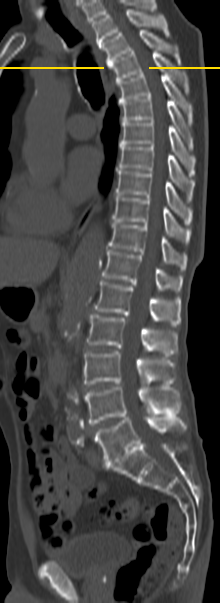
The yellow line on this side view shows where the following axial slice lies.
The line runs through the body of T4.
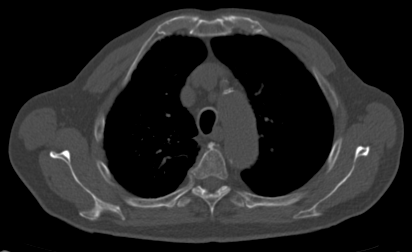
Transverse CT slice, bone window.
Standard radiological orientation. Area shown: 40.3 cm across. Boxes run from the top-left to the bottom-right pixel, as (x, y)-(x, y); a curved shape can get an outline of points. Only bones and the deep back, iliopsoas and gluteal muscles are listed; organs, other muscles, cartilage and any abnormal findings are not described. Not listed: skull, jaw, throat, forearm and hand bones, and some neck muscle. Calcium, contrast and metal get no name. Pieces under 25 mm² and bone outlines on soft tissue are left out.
Anatomy:
- T4 vertebra: (193, 148)-(227, 178) and (195, 187)-(229, 212)
- Part of T5: (232, 196)-(243, 204) and (178, 197)-(189, 206) and (193, 185)-(204, 192) and (218, 185)-(226, 191)
- Left 2nd rib: (260, 28)-(269, 35)
- Left 3rd rib: outline (313, 68) (334, 92) (337, 99) (335, 111) (333, 111) (332, 105) (322, 91)
- Left 4th rib: (327, 138)-(341, 172)
- Left 5th rib: (240, 193)-(301, 207)
- Right 2nd rib: outline (156, 28) (160, 38) (149, 45) (130, 72) (126, 83) (122, 84) (131, 64) (141, 51) (142, 45) (155, 32)
- Right 3rd rib: (94, 116)-(104, 141)
- Right 4th rib: (98, 161)-(113, 184)
- Right 5th rib: outline (191, 176) (193, 184) (190, 189) (172, 206) (135, 206) (125, 200) (157, 199) (169, 195) (186, 187)
- Sternum: (190, 17)-(231, 36)
- Left scapula: outline (358, 146) (367, 146) (368, 153) (356, 159) (349, 176) (318, 204) (317, 210) (320, 213) (295, 217) (299, 211) (310, 208) (327, 195) (347, 174)
- Right scapula: outline (63, 150) (69, 151) (78, 179) (102, 200) (118, 205) (123, 218) (109, 209) (93, 219) (80, 214) (92, 207) (93, 200) (75, 180) (68, 165) (50, 156) (51, 151)
- Left deep back muscles: (218, 199)-(244, 217)
- Right deep back muscles: (178, 199)-(207, 217)